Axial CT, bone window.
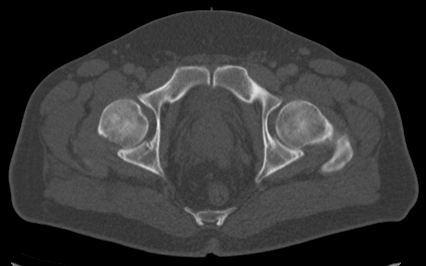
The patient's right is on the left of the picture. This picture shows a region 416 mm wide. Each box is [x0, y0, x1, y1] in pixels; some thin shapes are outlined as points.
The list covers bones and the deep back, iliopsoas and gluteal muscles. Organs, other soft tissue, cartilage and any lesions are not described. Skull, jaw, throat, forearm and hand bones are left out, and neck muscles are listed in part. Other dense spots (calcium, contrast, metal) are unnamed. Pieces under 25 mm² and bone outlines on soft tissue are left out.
Pelvic level.
Left hip bone: outline 222,65 243,66 254,82 281,99 267,116 267,127 273,136 303,151 300,158 258,182 256,176 264,161 261,103 257,99 241,101 223,87 213,87 214,70. The right hip bone is at outline 182,65 204,66 209,71 209,82 193,85 180,99 168,102 161,111 158,158 164,175 156,175 125,161 117,151 148,135 147,123 151,124 153,114 138,98 139,94 149,93 163,85. Sacrum: [185, 208, 233, 226]. Left femur: [275, 99, 352, 172]. The right femur is at [96, 98, 148, 147]. The left gluteus maximus is at [228, 166, 375, 235]. Right gluteus maximus: [51, 173, 189, 235]. Right gluteus medius at [42, 122, 84, 170]. The right gluteus minimus is at [76, 143, 86, 155]. Left iliopsoas at [295, 74, 332, 109]. The right iliopsoas is at [96, 71, 127, 92].